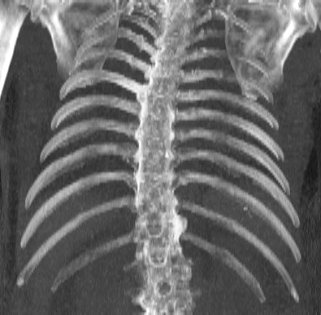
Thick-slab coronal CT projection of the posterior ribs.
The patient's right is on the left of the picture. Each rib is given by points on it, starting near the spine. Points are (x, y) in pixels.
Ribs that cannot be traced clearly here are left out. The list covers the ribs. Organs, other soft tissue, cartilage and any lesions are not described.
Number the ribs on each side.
Right rib 2: (150, 11)
Right rib 3: (146, 26) (128, 17)
Right rib 4: (143, 44) (125, 32)
Right rib 5: (138, 64) (120, 54)
Right rib 6: (132, 85) (114, 76) (93, 82)
Right rib 7: (129, 106) (109, 100) (88, 103)
Right rib 8: (127, 128) (106, 124) (85, 129)
Right rib 9: (126, 150) (105, 149) (84, 155)
Right rib 10: (125, 175) (105, 176) (84, 183)
Right rib 11: (126, 200) (106, 205) (85, 214)
Right rib 12: (128, 237) (108, 246) (89, 255)
Left rib 1: (212, 5)
Left rib 2: (207, 16)
Left rib 3: (203, 35) (223, 34)
Left rib 4: (199, 53) (220, 54)
Left rib 5: (193, 76) (214, 74) (234, 79)
Left rib 6: (189, 95) (210, 94) (230, 99)
Left rib 7: (186, 113) (207, 114) (228, 119)
Left rib 8: (185, 133) (205, 134) (226, 142)
Left rib 9: (184, 153) (205, 154) (225, 163)
Left rib 10: (184, 177) (205, 178) (226, 187)
Left rib 11: (185, 204) (206, 211) (227, 222)
Left rib 12: (186, 235) (209, 247) (231, 260)